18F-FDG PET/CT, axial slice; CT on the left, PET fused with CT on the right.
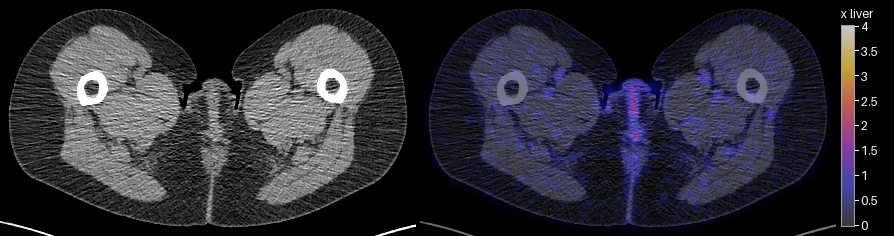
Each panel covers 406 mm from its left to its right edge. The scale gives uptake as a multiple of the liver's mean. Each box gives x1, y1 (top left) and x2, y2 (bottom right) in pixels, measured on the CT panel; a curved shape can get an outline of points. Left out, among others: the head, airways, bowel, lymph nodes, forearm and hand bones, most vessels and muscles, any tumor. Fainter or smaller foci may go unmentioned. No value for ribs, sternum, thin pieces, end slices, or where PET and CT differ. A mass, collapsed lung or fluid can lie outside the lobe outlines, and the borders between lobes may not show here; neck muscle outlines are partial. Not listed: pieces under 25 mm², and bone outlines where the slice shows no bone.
Upper thighs.
The left gluteus maximus is at x1=263 y1=117 x2=352 y2=202, mean uptake 0.2 times the liver's. Right gluteus maximus, x1=65 y1=117 x2=161 y2=199, mean uptake 0.2 times the liver's. Left femur x1=317 y1=68 x2=347 y2=103: mean uptake 0.2 times the liver's. Right femur, x1=77 y1=70 x2=107 y2=105, mean uptake 0.2 times the liver's.